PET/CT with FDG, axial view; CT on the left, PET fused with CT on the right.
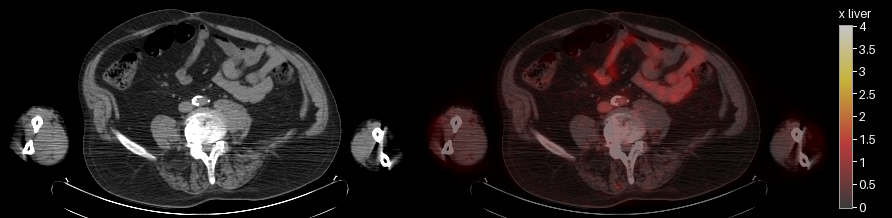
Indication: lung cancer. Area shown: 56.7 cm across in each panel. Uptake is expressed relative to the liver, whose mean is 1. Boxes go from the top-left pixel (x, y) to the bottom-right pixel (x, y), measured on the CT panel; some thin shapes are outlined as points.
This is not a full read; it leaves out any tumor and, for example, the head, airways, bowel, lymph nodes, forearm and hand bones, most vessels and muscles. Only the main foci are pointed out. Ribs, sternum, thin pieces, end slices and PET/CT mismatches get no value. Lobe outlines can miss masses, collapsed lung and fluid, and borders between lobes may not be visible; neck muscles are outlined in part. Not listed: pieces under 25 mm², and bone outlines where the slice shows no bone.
Lower abdomen, at the iliac crests.
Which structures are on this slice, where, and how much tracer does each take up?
| Structure | Location | Uptake |
|---|---|---|
| left common iliac artery | (199, 97) to (208, 104) | - |
| inferior vena cava | (178, 101) to (191, 111) | - |
| left deep back muscles | (217, 154) to (260, 188) | mean uptake 0.3 times the liver's |
| right deep back muscles | (160, 162) to (206, 192) | mean uptake 0.2 times the liver's |
| left psoas | (216, 100) to (249, 135) | mean uptake 0.3 times the liver's |
| right psoas | (152, 116) to (179, 147) | mean uptake 0.3 times the liver's |
| right ilium | outline (119, 135) (142, 148) (152, 157) (140, 155) (127, 148) (120, 141) | - |
| vertebrae (parts of two levels) | (185, 114) to (222, 143) and (217, 141) to (227, 150) and (188, 144) to (193, 147) and (191, 145) to (199, 155) and outline (217, 146) (220, 147) (221, 154) (217, 156) (214, 163) (212, 183) (209, 180) (207, 166) (201, 158) (195, 157) (195, 155) (199, 149) (208, 157) | mean uptake 0.2 times the liver's |